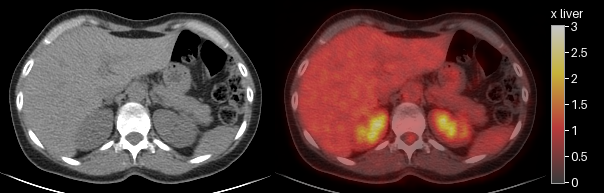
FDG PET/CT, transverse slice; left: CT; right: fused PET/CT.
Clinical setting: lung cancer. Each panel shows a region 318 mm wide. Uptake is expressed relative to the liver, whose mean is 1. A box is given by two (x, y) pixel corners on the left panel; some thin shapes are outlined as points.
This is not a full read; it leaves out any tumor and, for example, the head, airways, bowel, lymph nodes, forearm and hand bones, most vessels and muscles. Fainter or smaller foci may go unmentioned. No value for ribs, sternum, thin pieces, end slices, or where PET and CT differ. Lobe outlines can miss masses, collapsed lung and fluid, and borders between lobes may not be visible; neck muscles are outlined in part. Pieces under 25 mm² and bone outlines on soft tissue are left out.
Abdomen.
| Structure | Location | Uptake |
|---|---|---|
| left adrenal gland | (152, 94)-(163, 105) | - |
| right adrenal gland | (102, 98)-(112, 105) | - |
| left kidney | (153, 108)-(196, 145) | mean uptake 1.7 times the liver's |
| right kidney | (76, 110)-(112, 148) | mean uptake 1.9 times the liver's |
| liver | (25, 27)-(176, 155) | mean uptake on this slice 1.0 times the whole liver's mean |
| pancreas | outline (158, 85) (207, 105) (210, 108) (210, 122) (204, 123) (190, 111) (166, 104) (156, 90) | mean uptake 0.7 times the liver's |
| spleen | (195, 126)-(235, 154) | mean uptake 0.8 times the liver's |
| stomach | (163, 61)-(190, 92) | mean uptake 0.8 times the liver's |
| aorta | (127, 83)-(146, 101) | mean uptake 0.8 times the liver's |
| inferior vena cava | (103, 87)-(121, 99) | - |
| portal and splenic vein | (102, 67)-(107, 73) | - |
| left deep back muscles | (139, 151)-(184, 173) | mean uptake 0.4 times the liver's |
| right deep back muscles | (85, 152)-(130, 172) | mean uptake 0.5 times the liver's |
| vertebra | (114, 103)-(154, 160) | - |
| right ribs | (23, 60)-(32, 76) and (17, 92)-(21, 109) and (29, 131)-(42, 147) and (101, 142)-(112, 149) and (62, 157)-(78, 164) | - |
| left ribs | (239, 64)-(247, 76) and (248, 88)-(252, 101) and (236, 122)-(245, 138) and (154, 140)-(169, 150) and (190, 156)-(209, 162) | - |
On PET there is increased uptake at (164, 117)-(179, 134), in or next to the left kidney (peak uptake 2.6 times the liver's mean). On PET there is increased uptake at (93, 117)-(108, 139), in or next to the right kidney (peak uptake 2.6 times the liver's mean).